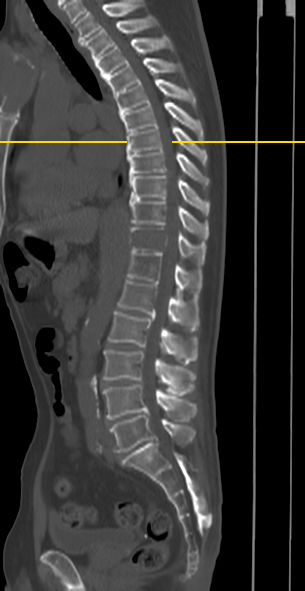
Sagittal CT along the spine; the yellow line, broken over the vertebra, marks the level of the next picture.
The line runs through the body of T7.
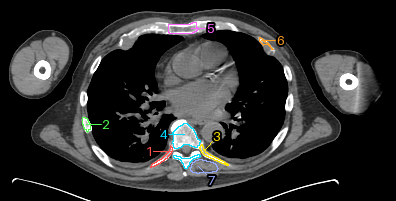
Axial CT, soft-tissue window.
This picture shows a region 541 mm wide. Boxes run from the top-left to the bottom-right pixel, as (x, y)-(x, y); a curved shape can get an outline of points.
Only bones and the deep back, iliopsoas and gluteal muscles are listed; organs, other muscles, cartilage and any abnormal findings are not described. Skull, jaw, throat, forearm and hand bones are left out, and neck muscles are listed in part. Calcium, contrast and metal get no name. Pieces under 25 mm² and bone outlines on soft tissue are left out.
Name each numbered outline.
1: right 8th rib
2: right 6th rib
3: left 8th rib
4: T7 vertebra
5: sternum
6: left 4th rib
7: left deep back muscles
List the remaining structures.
Part of T8: (192, 151)-(199, 154) and (173, 152)-(180, 155)
Left 5th rib: (284, 66)-(291, 79)
Left 6th rib: (286, 94)-(292, 110)
Left 7th rib: (272, 127)-(287, 150)
Right 3rd rib: (120, 30)-(135, 43)
Right 4th rib: (91, 56)-(100, 71)
Right 5th rib: (80, 91)-(87, 105)
Right 7th rib: (92, 145)-(111, 166)
Left humerus: (339, 73)-(358, 90)
Right humerus: (34, 60)-(50, 79)
Right deep back muscles: (158, 161)-(182, 177)